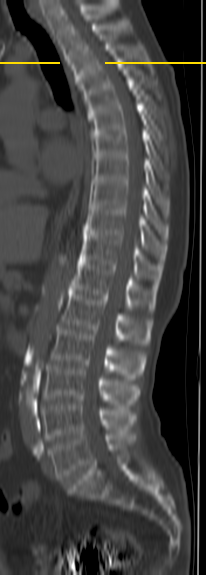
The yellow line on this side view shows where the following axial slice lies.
Level: T3.
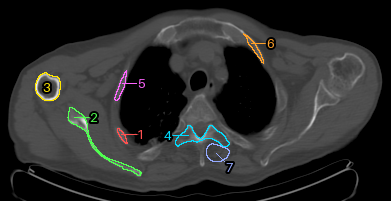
Transverse CT slice, bone window.
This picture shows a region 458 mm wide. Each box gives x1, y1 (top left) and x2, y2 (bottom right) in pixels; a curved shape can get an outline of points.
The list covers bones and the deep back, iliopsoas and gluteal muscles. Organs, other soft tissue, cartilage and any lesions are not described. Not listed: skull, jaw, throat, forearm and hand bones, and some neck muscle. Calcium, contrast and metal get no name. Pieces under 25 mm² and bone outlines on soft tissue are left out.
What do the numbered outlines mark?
1: right 3rd rib
2: right scapula
3: right humerus
4: T4 vertebra
5: right 2nd rib
6: left 1st rib
7: left deep back muscles
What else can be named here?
T3 vertebra: x1=184 y1=95 x2=215 y2=122 and x1=197 y1=139 x2=206 y2=165
Left 2nd rib: x1=275 y1=87 x2=286 y2=111
Left 3rd rib: x1=262 y1=127 x2=274 y2=139
Left 4th rib: x1=220 y1=126 x2=248 y2=147
Right 4th rib: x1=139 y1=145 x2=159 y2=159 and x1=175 y1=119 x2=184 y2=131
Sternum: x1=171 y1=17 x2=225 y2=40
Left humerus: x1=325 y1=52 x2=365 y2=98
Left scapula: outline 321,80 338,101 323,106 299,138 287,146 275,149 267,163 263,164 261,161 275,147 297,136 307,125 312,113 313,98
Right deep back muscles: x1=169 y1=145 x2=196 y2=165